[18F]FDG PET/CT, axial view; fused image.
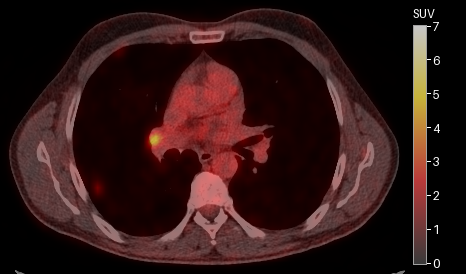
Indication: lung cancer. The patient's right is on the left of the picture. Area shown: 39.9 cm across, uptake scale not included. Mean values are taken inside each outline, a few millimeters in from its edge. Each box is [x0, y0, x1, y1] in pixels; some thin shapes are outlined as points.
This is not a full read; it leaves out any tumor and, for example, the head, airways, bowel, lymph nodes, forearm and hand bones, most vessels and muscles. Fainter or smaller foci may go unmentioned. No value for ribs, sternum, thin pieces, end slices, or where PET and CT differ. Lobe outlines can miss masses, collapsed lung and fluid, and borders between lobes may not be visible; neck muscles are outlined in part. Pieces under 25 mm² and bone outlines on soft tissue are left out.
Thoracic level.
The left lower lobe is at [229, 156, 333, 229], SUVmean about 0.5. The right lower lobe is at [89, 151, 201, 235], SUVmean about 0.5. Left upper lobe [205, 41, 338, 169]: SUVmean about 0.4. Right upper lobe, [74, 45, 201, 189], SUVmean about 0.4. Aorta [178, 85, 211, 113] and [212, 153, 237, 177]: SUVmean about 2.0. The main pulmonary artery is at [206, 62, 239, 103], SUVmean about 2.0. The pulmonary artery is at [154, 133, 184, 153] and [255, 145, 268, 163], SUVmean about 2.0 outside the focus. Left deep back muscles [218, 227, 253, 250]: SUVmean about 0.7. The right deep back muscles are at [177, 228, 208, 250], SUVmean about 0.7. Left scapula at outline 369,143 373,148 372,161 360,172 356,190 344,203 338,206 355,185 358,167 365,157. Right scapula: outline 40,143 44,145 48,154 51,171 58,182 60,192 78,212 74,212 66,204 54,186 50,168 38,159 37,149. Sternum at [189, 30, 224, 43]. Vertebrae (parts of two levels): [191, 173, 227, 207] and [215, 211, 225, 221] and [194, 213, 205, 221] and [197, 221, 224, 237]. Right ribs at [66, 94, 79, 140] and [71, 165, 85, 200] and [163, 203, 192, 241] and [94, 216, 124, 241]. Left ribs: [328, 79, 342, 124] and [332, 156, 344, 189] and outline 230,200 234,211 251,226 264,233 264,236 252,236 240,225 227,211 227,204 and [303, 205, 327, 230].
Focal uptake at the edge of the pulmonary artery, at [151, 137, 156, 142]: peak SUV 4.8 in this picture.